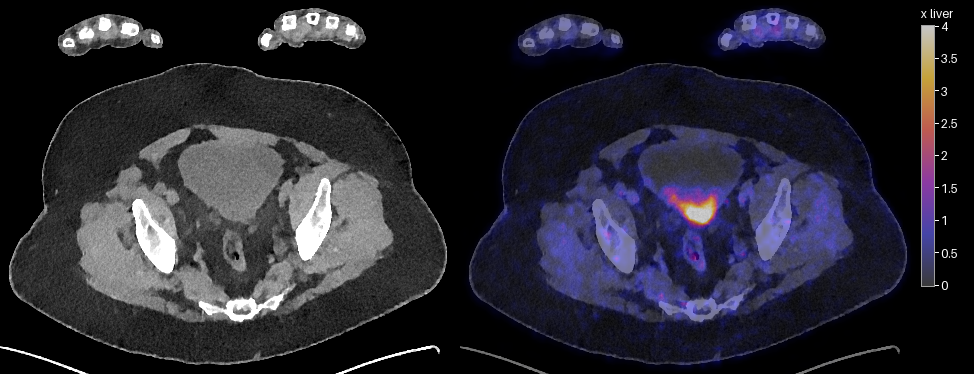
18F-FDG PET/CT, axial slice; left: CT; right: fused PET/CT.
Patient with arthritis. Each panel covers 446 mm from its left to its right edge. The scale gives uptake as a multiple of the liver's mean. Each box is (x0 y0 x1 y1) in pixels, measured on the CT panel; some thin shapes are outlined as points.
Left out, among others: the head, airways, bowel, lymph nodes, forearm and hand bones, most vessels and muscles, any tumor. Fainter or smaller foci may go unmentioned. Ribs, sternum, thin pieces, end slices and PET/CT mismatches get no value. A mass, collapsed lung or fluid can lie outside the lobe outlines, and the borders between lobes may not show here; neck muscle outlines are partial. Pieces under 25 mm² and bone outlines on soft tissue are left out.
Pelvis.
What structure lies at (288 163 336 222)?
Left iliopsoas muscle, about 0.4 x liver.
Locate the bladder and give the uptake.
At (180 141 282 214); peak above the display maximum of 4 x liver.
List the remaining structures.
Left gluteus minimus: (328 183 352 240); about 0.3 x liver
Right gluteus medius: (80 215 159 286); about 0.5 x liver
Left iliac vein: (279 190 287 203)
Right gluteus minimus: outline 117,204 126,209 130,231 146,260 128,248 117,232 111,217 111,210; about 0.4 x liver
Left gluteus maximus: outline 362,256 370,258 363,271 317,294 303,305 287,308 291,301 313,289 328,275; about 0.3 x liver
Right gluteus maximus: outline 91,278 124,284 183,304 195,310 199,317 196,320 179,319 158,309 117,299 94,288; about 0.4 x liver
Left iliac artery: (282 179 292 194)
Sacrum: (200 297 282 320); about 0.5 x liver
Left gluteus medius: (314 181 386 271); about 0.6 x liver
Right iliac vein: (165 189 178 205)
Right iliopsoas muscle: (122 186 173 232); about 0.3 x liver
Left iliac bone: (297 178 331 260); about 0.5 x liver
Right iliac bone: (132 198 174 273); about 0.6 x liver
Right iliac artery: (154 183 166 192)
On PET there is increased uptake at (211 194 255 224), in or next to the bladder (peak above the display maximum of 4 x liver).